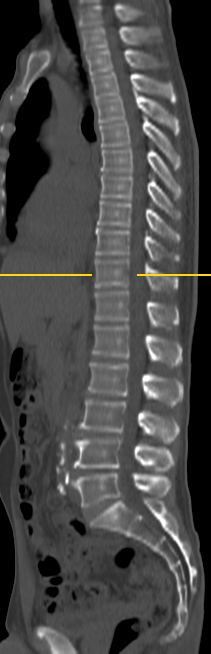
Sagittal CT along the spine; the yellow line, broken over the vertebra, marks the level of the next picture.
The line runs through the body of T11.
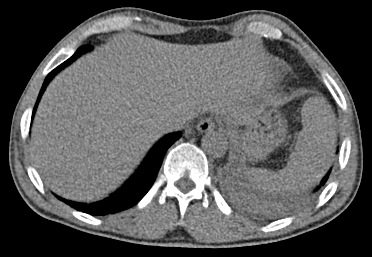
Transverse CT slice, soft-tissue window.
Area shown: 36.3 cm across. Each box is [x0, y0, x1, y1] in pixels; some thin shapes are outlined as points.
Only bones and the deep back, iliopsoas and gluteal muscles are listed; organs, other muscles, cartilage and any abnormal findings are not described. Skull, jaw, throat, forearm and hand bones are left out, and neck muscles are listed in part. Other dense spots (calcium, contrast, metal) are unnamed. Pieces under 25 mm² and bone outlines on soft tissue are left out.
Labeled structures:
T11 vertebra: [160, 143, 208, 213]
Left 7th rib: [324, 76, 345, 108]
Left 8th rib: [340, 142, 350, 168]
Left 9th rib: [317, 183, 336, 207]
Left 10th rib: [261, 219, 290, 230]
Left 11th rib: [207, 178, 229, 213]
Right 7th rib: [43, 48, 72, 75]
Right 8th rib: [21, 109, 31, 138]
Right 9th rib: [29, 168, 43, 193]
Right 10th rib: [73, 213, 100, 224]
Right 11th rib: [139, 175, 164, 206]
Left deep back muscles: [187, 203, 240, 238]
Right deep back muscles: [123, 202, 176, 232]